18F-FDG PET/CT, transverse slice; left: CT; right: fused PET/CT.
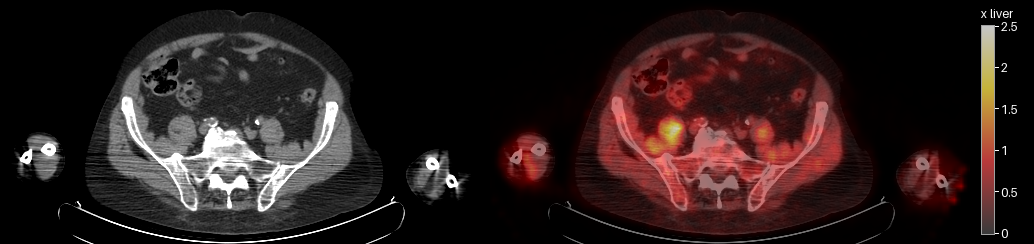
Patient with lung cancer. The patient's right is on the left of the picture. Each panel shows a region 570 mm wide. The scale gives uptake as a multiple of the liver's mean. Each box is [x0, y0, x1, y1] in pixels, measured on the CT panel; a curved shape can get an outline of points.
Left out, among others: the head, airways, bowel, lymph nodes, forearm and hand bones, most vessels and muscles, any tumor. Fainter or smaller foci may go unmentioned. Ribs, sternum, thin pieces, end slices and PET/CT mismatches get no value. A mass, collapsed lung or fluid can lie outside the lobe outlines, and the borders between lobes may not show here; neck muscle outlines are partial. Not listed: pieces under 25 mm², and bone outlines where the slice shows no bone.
Pelvis.
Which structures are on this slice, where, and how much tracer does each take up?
| Structure | Location | Uptake |
|---|---|---|
| left iliac artery | [255, 117, 262, 124] | - |
| right iliac artery | [204, 117, 216, 124] | - |
| left iliac vein | [244, 127, 256, 138] | - |
| right iliac vein | [198, 124, 207, 134] | - |
| left deep back muscles | [234, 191, 254, 209] | mean uptake 0.4 times the liver's |
| right deep back muscles | [200, 191, 224, 210] | mean uptake 0.3 times the liver's |
| left gluteus maximus | [277, 200, 293, 208] | - |
| right gluteus maximus | [158, 197, 179, 209] | - |
| left gluteus medius | outline 342,121 349,131 349,153 345,162 330,176 304,191 282,196 281,189 328,147 | mean uptake 0.7 times the liver's |
| right gluteus medius | outline 111,122 119,125 128,145 136,154 168,175 176,188 174,193 162,192 127,176 113,165 108,153 | mean uptake 0.6 times the liver's |
| right gluteus minimus | [120, 115, 132, 141] | - |
| left iliopsoas | [259, 110, 324, 161] | mean uptake 0.9 times the liver's |
| right iliopsoas | [137, 113, 195, 154] | mean uptake 1.2 times the liver's away from the focus |
| left ilium | outline 328,102 335,103 337,110 327,142 287,178 276,191 273,202 260,211 259,195 280,167 301,162 317,145 323,133 | mean uptake 0.6 times the liver's |
| right ilium | outline 124,97 131,99 137,128 147,145 162,158 177,154 177,166 186,172 196,194 196,209 185,206 167,169 131,135 121,108 | mean uptake 0.8 times the liver's |
| sacrum | [177, 133, 279, 201] | mean uptake 0.7 times the liver's |
Focal uptake in the right iliopsoas, at [180, 126, 188, 135]: peak uptake 2.3 times the liver's mean.